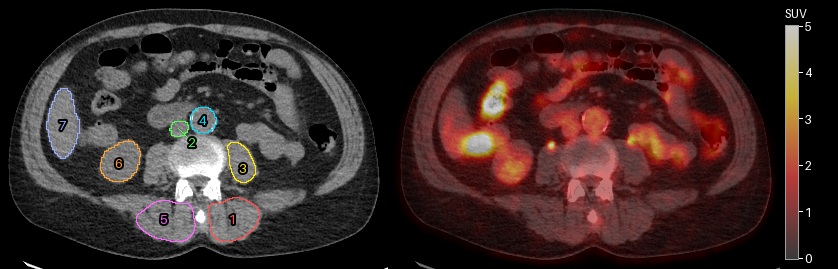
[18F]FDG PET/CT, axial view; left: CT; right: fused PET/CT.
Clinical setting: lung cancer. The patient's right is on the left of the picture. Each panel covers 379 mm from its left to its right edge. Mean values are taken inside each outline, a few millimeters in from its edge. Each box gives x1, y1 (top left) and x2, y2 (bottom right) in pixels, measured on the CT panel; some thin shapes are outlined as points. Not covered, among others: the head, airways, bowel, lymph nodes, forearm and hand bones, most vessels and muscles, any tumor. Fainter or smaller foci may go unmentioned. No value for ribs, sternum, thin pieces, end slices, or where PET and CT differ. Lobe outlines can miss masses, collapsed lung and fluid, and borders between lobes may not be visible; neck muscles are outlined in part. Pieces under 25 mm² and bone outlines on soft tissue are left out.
Abdomen.
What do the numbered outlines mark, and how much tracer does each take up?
1: left deep back muscles, SUVmean 0.6
2: inferior vena cava, SUVmean 2.1
3: left psoas, SUVmean 0.6
4: aorta, SUVmean 2.2
5: right deep back muscles, SUVmean 0.6
6: right kidney
7: liver
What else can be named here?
Right psoas: x1=143 y1=145 x2=166 y2=184; SUVmean 0.5
Vertebrae (parts of two levels): outline 219,153 222,162 216,179 221,198 217,200 208,184 211,179 209,176 199,173 183,176 179,169 211,163 and x1=175 y1=180 x2=186 y2=201 and x1=203 y1=186 x2=213 y2=198 and x1=183 y1=187 x2=191 y2=198 and x1=196 y1=211 x2=203 y2=221
Further areas of uptake in the abdomen or pelvis: x1=75 y1=134 x2=99 y2=153 and x1=91 y1=84 x2=110 y2=115; brightest of these: peak above SUV 5, the top of the scale.